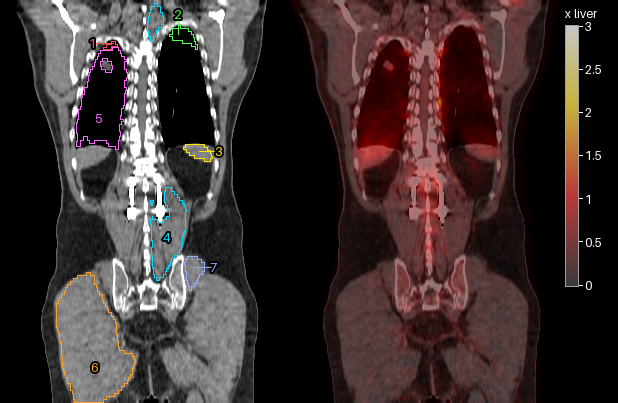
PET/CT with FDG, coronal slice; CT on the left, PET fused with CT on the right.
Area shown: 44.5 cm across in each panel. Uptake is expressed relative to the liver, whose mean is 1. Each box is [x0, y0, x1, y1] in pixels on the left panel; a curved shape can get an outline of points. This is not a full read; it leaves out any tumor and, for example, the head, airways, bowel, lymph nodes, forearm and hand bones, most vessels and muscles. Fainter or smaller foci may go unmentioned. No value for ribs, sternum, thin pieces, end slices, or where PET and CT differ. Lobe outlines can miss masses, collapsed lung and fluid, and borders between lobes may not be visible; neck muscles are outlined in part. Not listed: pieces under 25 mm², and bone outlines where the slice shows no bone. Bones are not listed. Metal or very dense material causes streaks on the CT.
The plane lies in the back part of the trunk.
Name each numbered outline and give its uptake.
1: right upper lobe
2: left upper lobe
3: spleen, mean uptake 0.6 times the liver's
4: left deep back muscles, mean uptake 0.4 times the liver's
5: right lower lobe, mean uptake 0.5 times the liver's
6: right gluteus maximus, mean uptake 0.2 times the liver's
7: left gluteus medius, mean uptake 0.2 times the liver's
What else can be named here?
Liver: [78, 147, 110, 168]; mean uptake on this slice 0.9 times the whole liver's mean
Left lower lobe: [158, 37, 213, 149]; mean uptake 0.3 times the liver's
Right deep back muscles: [104, 191, 143, 283] and [123, 9, 141, 43] and [136, 197, 140, 205]; mean uptake 0.3 times the liver's
Left gluteus maximus: [164, 275, 243, 402]; mean uptake 0.2 times the liver's
Right gluteus medius: [98, 259, 110, 283]